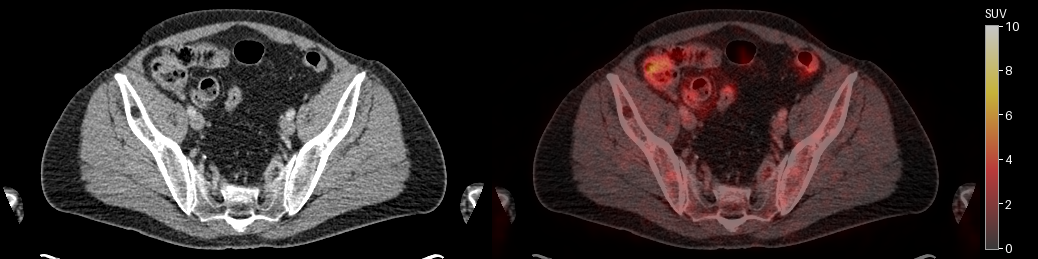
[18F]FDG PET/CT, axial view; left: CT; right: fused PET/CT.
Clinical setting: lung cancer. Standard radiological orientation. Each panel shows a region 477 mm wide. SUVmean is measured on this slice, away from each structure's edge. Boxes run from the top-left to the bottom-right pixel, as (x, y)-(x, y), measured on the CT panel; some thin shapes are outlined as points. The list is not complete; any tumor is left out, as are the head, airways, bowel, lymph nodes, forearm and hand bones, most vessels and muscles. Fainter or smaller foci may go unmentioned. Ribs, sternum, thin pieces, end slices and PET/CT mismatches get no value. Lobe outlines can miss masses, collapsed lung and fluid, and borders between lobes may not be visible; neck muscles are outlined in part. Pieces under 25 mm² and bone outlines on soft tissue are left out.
Pelvic level.
Structures:
- Left iliac artery: (285, 108)-(295, 118)
- Right iliac artery: (187, 105)-(195, 115)
- Left iliac vein: (281, 118)-(295, 135)
- Right iliac vein: (190, 115)-(204, 129)
- Left deep back muscles: (253, 222)-(269, 232)
- Right deep back muscles: (208, 221)-(232, 232)
- Left gluteus maximus: outline (398, 167) (404, 170) (404, 180) (394, 194) (335, 212) (301, 231) (287, 231) (287, 225) (321, 196); SUVmean 0.6
- Right gluteus maximus: outline (84, 167) (115, 173) (158, 196) (189, 216) (200, 231) (197, 234) (182, 231) (146, 212) (99, 197) (88, 188); SUVmean 0.6
- Left gluteus medius: (324, 92)-(401, 184); SUVmean 0.7
- Right gluteus medius: outline (96, 95) (103, 96) (107, 120) (115, 138) (163, 179) (161, 188) (154, 188) (118, 169) (94, 166) (85, 160) (82, 130) (88, 105); SUVmean 0.7
- Left gluteus minimus: outline (367, 82) (377, 88) (377, 94) (363, 131) (335, 154) (336, 145) (355, 120) (359, 90); SUVmean 0.9
- Right gluteus minimus: outline (110, 85) (117, 87) (124, 118) (149, 150) (149, 160) (128, 146) (116, 132) (107, 104); SUVmean 0.8
- Left iliopsoas: (296, 70)-(353, 138); SUVmean 0.9
- Right iliopsoas: (131, 76)-(186, 138); SUVmean 1.1
- Left ilium: outline (362, 72) (363, 80) (358, 88) (351, 126) (327, 156) (309, 197) (297, 212) (290, 214) (288, 181) (301, 148) (324, 129) (348, 85); SUVmean 1.6
- Right ilium: outline (118, 73) (126, 76) (150, 121) (178, 145) (186, 159) (192, 190) (189, 209) (184, 211) (179, 206) (150, 148) (131, 129) (124, 96) (114, 77); SUVmean 1.5
- Sacrum: outline (291, 159) (294, 161) (287, 176) (287, 211) (277, 220) (255, 218) (243, 231) (238, 231) (224, 218) (202, 221) (191, 209) (195, 196) (188, 162) (203, 178) (204, 192) (211, 205) (224, 204) (222, 187) (232, 185) (258, 189) (255, 203) (259, 209) (267, 209) (275, 198) (270, 185); SUVmean 1.3
Further areas of uptake in the abdomen or pelvis: (154, 60)-(176, 77); peak SUV 5.5 in this picture.